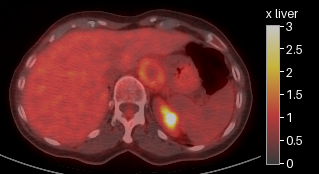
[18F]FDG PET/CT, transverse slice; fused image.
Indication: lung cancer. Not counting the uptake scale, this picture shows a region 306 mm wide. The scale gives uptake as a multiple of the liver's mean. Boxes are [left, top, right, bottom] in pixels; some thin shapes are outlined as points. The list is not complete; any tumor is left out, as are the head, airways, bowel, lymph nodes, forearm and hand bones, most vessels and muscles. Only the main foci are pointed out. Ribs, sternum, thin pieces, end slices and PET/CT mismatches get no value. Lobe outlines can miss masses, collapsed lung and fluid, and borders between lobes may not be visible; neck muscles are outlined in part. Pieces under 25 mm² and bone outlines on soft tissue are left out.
Abdominal level.
Anatomy and uptake:
Left kidney: [155, 100, 164, 115]
Liver: [23, 29, 190, 142]; mean uptake on this slice 1.0 times the whole liver's mean
Spleen: [169, 87, 233, 142]; mean uptake 0.7 times the liver's outside the focus
Stomach: [164, 56, 199, 94]; mean uptake 0.9 times the liver's
Aorta: [138, 60, 163, 86]; mean uptake 1.0 times the liver's
Left deep back muscles: [133, 127, 175, 154]; mean uptake 0.4 times the liver's
Right deep back muscles: [82, 126, 121, 151]; mean uptake 0.4 times the liver's
Vertebrae (parts of two levels): [112, 76, 145, 125] and outline 119,117 127,122 134,118 138,118 142,122 135,124 131,128 129,134 131,141 129,142 123,139 126,130 124,125 118,120; mean uptake 0.8 times the liver's
Right ribs: [26, 56, 35, 67] and [18, 78, 23, 88] and [18, 106, 25, 120] and [88, 130, 98, 137] and [44, 138, 58, 145]
Left ribs: [210, 38, 225, 48] and [232, 68, 239, 81] and [237, 93, 241, 108] and [224, 122, 234, 135] and [158, 131, 166, 138] and [189, 146, 203, 150]
A focus of increased uptake lies over the spleen, at [163, 109, 176, 126]; peak over 3 x liver, where the scale ends.